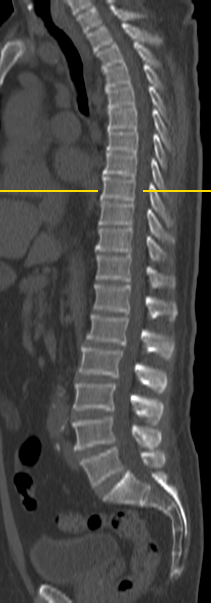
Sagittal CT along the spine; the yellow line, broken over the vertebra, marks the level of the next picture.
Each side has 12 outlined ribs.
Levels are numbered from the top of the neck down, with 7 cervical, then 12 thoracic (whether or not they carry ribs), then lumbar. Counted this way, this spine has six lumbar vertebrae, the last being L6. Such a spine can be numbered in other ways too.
The line runs through the body of T9.
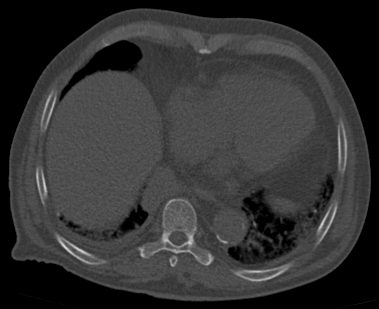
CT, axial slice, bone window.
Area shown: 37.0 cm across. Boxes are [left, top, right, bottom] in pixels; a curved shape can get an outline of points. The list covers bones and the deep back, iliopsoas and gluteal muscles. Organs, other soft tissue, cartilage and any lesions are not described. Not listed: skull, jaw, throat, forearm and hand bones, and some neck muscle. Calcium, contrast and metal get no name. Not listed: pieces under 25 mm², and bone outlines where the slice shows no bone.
Anatomy:
Part of T8: [170, 255, 176, 266]
T9: [141, 199, 210, 264]
Left rib 7: [338, 121, 346, 175]
Left rib 8: outline 333,204 337,206 332,221 323,238 317,246 314,246 319,225
Left rib 9: [231, 264, 289, 280]
Right rib 6: [97, 39, 109, 48]
Right rib 7: [40, 91, 55, 132]
Right rib 8: [36, 167, 46, 206]
Right rib 9: outline 56,235 80,250 107,261 106,263 91,264 74,257 60,244
Sternum: [195, 41, 216, 52]
Left paraspinal muscles: [177, 256, 229, 284]
Right paraspinal muscles: [119, 253, 167, 277]